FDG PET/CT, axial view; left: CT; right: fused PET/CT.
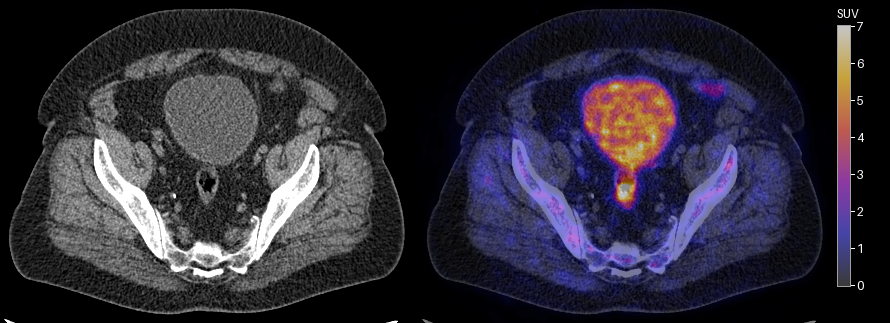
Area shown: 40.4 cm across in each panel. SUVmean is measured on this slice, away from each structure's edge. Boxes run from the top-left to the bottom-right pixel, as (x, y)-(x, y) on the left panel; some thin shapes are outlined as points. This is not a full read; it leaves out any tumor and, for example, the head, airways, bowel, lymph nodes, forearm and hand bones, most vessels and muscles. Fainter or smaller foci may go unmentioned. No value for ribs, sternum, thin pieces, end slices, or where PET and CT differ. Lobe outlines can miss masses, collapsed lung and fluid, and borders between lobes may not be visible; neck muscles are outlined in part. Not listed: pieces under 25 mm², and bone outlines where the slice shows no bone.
The slice passes through the pelvis.
[{"structure": "urinary bladder", "location": "(166, 81)-(256, 169)", "uptake": "peak above SUV 7, the top of the scale"}, {"structure": "left iliac artery", "location": "(258, 145)-(268, 153)"}, {"structure": "right iliac artery", "location": "(152, 130)-(160, 139)"}, {"structure": "left iliac vein", "location": "(252, 153)-(260, 164)"}, {"structure": "right iliac vein", "location": "(152, 140)-(163, 156)"}, {"structure": "left gluteus maximus", "location": "(250, 233)-(357, 284)", "uptake": "SUVmean 0.5"}, {"structure": "right gluteus maximus", "location": "(47, 223)-(169, 287)", "uptake": "SUVmean 0.7"}, {"structure": "left gluteus medius", "location": "(289, 153)-(368, 235)", "uptake": "SUVmean 0.8"}, {"structure": "right gluteus medius", "location": "(50, 143)-(133, 235)", "uptake": "SUVmean 0.9"}, {"structure": "left gluteus minimus", "location": "outline (327, 148) (342, 154) (333, 184) (310, 209) (298, 210) (300, 203) (320, 182) (323, 173) (321, 157)", "uptake": "SUVmean 0.6"}, {"structure": "right gluteus minimus", "location": "outline (81, 139) (88, 142) (91, 150) (92, 169) (117, 200) (120, 210) (104, 204) (84, 181) (75, 150) (75, 143)", "uptake": "SUVmean 0.9"}, {"structure": "left iliopsoas", "location": "(264, 126)-(320, 184)", "uptake": "SUVmean 0.6"}, {"structure": "right iliopsoas", "location": "(97, 125)-(151, 185)", "uptake": "SUVmean 0.7"}, {"structure": "left ilium", "location": "outline (311, 145) (316, 146) (319, 153) (319, 172) (313, 189) (297, 203) (257, 258) (255, 242) (270, 196) (300, 169)", "uptake": "SUVmean 1.6"}, {"structure": "right ilium", "location": "outline (95, 140) (105, 143) (117, 172) (145, 194) (159, 225) (159, 253) (152, 252) (147, 246) (123, 205) (98, 178) (93, 161)", "uptake": "SUVmean 1.6"}, {"structure": "sacrum", "location": "outline (157, 213) (168, 238) (181, 251) (189, 251) (197, 243) (202, 243) (210, 247) (216, 245) (221, 254) (237, 253) (246, 246) (257, 225) (256, 256) (243, 273) (230, 269) (229, 259) (219, 263) (222, 272) (211, 276) (194, 273) (197, 262) (193, 259) (185, 269) (172, 270) (169, 260) (164, 258)", "uptake": "SUVmean 1.5"}]
Further areas of uptake in the abdomen or pelvis: (198, 175)-(216, 201); peak above SUV 7, the top of the scale.